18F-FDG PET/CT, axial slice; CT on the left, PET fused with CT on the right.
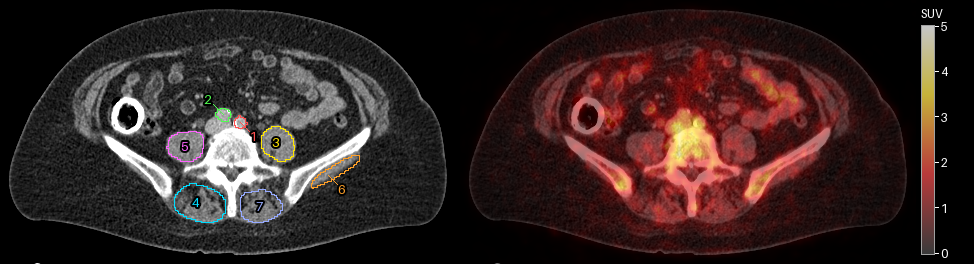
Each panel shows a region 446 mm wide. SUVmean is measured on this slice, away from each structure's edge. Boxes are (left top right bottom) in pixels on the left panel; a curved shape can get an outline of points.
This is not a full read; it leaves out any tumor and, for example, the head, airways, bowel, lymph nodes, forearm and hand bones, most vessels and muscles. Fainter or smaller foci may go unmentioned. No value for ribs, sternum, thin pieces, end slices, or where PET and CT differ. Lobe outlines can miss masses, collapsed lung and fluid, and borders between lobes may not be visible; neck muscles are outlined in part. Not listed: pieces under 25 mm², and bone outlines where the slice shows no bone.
Level of the iliac crests.
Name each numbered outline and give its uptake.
1: left iliac artery
2: right iliac artery
3: left psoas, SUVmean 1.2
4: right deep back muscles, SUVmean 1.1
5: right psoas, SUVmean 1.1
6: left gluteus medius
7: left deep back muscles, SUVmean 1.2
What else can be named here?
Left iliac vein: (221 122 231 128)
Right iliac vein: (204 118 220 134)
Right gluteus medius: (124 162 143 177)
Left hip bone: outline 366,126 370,128 367,141 320,168 308,180 296,202 289,204 284,192 292,172 330,154; SUVmean 2.0
Right hip bone: outline 103,134 110,135 135,154 159,166 170,178 170,196 163,198 151,178 112,150 104,141; SUVmean 2.0
Vertebra: outline 223,131 243,131 250,135 259,161 277,169 277,173 263,179 255,177 253,181 239,183 234,191 236,208 233,216 228,214 228,191 220,182 184,171 203,161 217,139 215,135; SUVmean 2.9